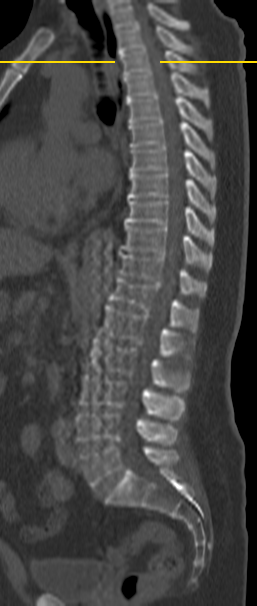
The yellow line on this side view shows where the following axial slice lies.
The line runs through the body of T3.
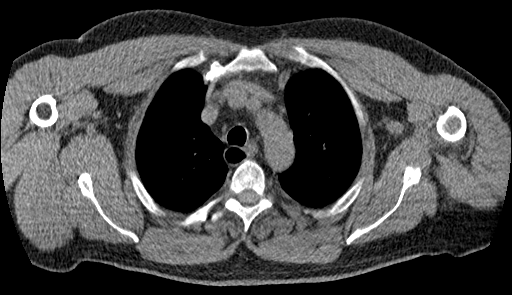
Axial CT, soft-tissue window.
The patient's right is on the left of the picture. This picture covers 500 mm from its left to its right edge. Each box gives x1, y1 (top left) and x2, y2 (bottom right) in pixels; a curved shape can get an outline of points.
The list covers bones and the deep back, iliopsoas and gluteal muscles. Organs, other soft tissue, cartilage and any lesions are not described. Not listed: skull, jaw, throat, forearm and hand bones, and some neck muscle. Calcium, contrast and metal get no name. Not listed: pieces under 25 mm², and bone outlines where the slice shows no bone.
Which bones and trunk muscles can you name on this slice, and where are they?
On this slice:
T3: x1=231 y1=160 x2=263 y2=195 and outline 263,200 270,200 270,207 258,212 251,219 247,229 244,227 243,217 226,207 228,202 237,202 244,208 251,208
Part of T4: x1=212 y1=213 x2=220 y2=218
Left rib 2: outline 298,49 304,50 308,55 333,69 353,96 362,114 360,121 351,97 340,80 319,65 309,65 301,61 299,59 301,52
Left rib 3: outline 358,183 359,190 350,204 339,212 329,213 328,215 329,209 333,208 338,200 342,199
Right rib 1: x1=206 y1=65 x2=218 y2=78
Right rib 2: x1=172 y1=60 x2=193 y2=70
Right rib 3: outline 132,177 139,180 160,213 152,212 141,201
Right rib 4: x1=185 y1=201 x2=215 y2=223
Sternum: x1=215 y1=49 x2=274 y2=76
Left humerus: x1=437 y1=106 x2=465 y2=140
Right humerus: x1=30 y1=95 x2=57 y2=126
Left scapula: outline 407,167 418,167 419,178 405,191 396,208 376,226 348,242 356,230 372,225 394,207 402,190
Right scapula: outline 82,173 89,175 93,194 102,212 117,227 133,233 136,240 105,220 94,203 83,194 78,183
Left paraspinal muscles: x1=252 y1=211 x2=291 y2=241
Right paraspinal muscles: x1=204 y1=214 x2=242 y2=242